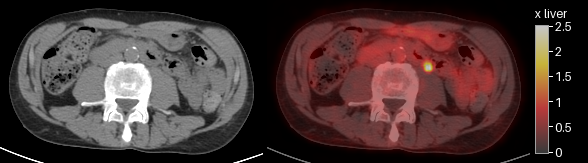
FDG PET/CT, transverse slice; CT on the left, PET fused with CT on the right.
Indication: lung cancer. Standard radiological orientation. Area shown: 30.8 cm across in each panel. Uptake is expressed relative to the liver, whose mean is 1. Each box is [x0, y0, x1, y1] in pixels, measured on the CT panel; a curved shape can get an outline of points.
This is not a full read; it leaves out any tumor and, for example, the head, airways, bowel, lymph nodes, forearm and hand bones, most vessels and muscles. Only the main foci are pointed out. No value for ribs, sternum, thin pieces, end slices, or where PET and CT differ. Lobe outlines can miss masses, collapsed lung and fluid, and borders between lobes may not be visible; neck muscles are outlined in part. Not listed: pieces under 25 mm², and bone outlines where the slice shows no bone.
The slice passes through the abdomen.
[{"structure": "stomach", "location": "[161, 32, 184, 48]"}, {"structure": "aorta", "location": "[125, 46, 139, 60]"}, {"structure": "inferior vena cava", "location": "[100, 51, 121, 66]"}, {"structure": "left deep back muscles", "location": "[134, 116, 185, 146]", "uptake": "mean uptake 0.3 times the liver's"}, {"structure": "right deep back muscles", "location": "[69, 112, 120, 145]", "uptake": "mean uptake 0.3 times the liver's"}, {"structure": "left psoas", "location": "[153, 71, 176, 107]", "uptake": "mean uptake 0.3 times the liver's"}, {"structure": "right psoas", "location": "[74, 67, 103, 101]", "uptake": "mean uptake 0.4 times the liver's"}, {"structure": "vertebrae (parts of two levels)", "location": "[82, 63, 150, 122] and [109, 111, 122, 121] and outline 135,111 140,114 141,120 134,120 127,124 131,136 129,140 126,141 122,135 129,115"}]
There is increased uptake outside the named organs at [158, 64, 163, 69] (peak above 2.5 times the liver's mean, the top of the scale).